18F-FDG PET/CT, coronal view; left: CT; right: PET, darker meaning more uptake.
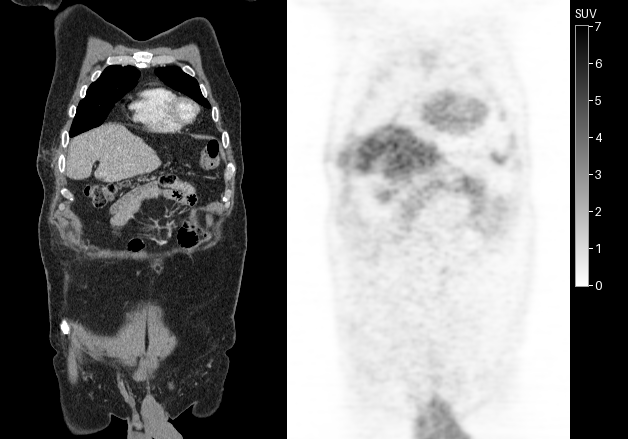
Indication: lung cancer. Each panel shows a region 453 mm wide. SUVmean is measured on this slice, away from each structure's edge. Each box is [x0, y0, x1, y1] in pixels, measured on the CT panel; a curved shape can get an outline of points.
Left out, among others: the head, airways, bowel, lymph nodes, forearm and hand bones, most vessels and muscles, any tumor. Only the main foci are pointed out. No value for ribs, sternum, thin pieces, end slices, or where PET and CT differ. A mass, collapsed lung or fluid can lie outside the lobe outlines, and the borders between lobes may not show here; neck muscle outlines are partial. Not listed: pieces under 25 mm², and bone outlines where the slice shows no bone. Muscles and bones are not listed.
The plane lies in the front part of the trunk.
| Structure | Location | Uptake |
|---|---|---|
| liver | [66, 124, 161, 181] | SUVmean 3.2 |
| right middle lobe | [70, 92, 124, 136] | SUVmean 0.5, well below the liver |
| left upper lobe | [155, 66, 209, 106] | SUVmean 0.5, well below the liver |
| right upper lobe | [82, 66, 139, 99] | SUVmean 0.5, well below the liver |
| myocardium | [168, 96, 199, 125] | SUVmean 2.0, below the liver |
| left ventricle | [178, 102, 192, 117] | - |
| right ventricle | [129, 85, 180, 133] | SUVmean 2.1, below the liver |